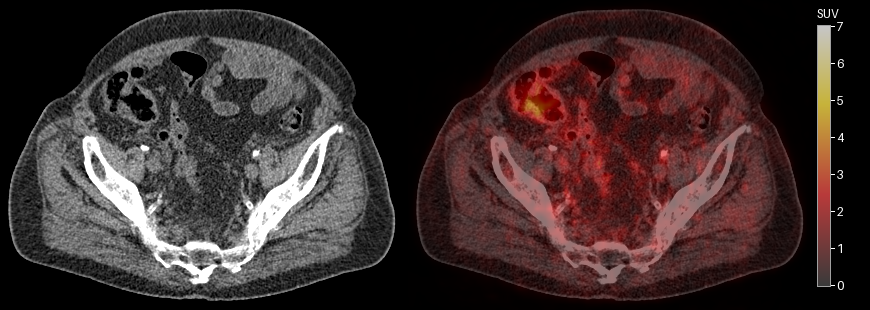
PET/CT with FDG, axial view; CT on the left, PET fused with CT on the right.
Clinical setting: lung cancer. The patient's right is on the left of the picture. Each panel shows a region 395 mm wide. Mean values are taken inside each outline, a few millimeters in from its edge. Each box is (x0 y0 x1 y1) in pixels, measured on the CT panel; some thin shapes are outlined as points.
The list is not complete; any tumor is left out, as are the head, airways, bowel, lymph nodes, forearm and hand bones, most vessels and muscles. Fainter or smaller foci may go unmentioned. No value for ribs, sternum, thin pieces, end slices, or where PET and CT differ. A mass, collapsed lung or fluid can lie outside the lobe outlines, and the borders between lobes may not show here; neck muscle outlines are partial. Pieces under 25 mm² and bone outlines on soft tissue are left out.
Pelvis.
Outlined structures:
- Left iliac artery: (253 151 259 157)
- Right iliac artery: (140 146 147 151)
- Left iliac vein: (245 163 258 179)
- Right iliac vein: (147 155 161 171)
- Left deep back muscles: (216 272 226 280)
- Left gluteus maximus: (244 232 350 279); SUVmean 0.7
- Right gluteus maximus: (42 211 164 279); SUVmean 0.6
- Left gluteus medius: (284 149 363 233); SUVmean 1.0
- Right gluteus medius: outline 45,149 55,152 59,171 73,190 97,211 113,218 119,224 118,228 93,219 67,219 54,210 43,190 40,174 40,154; SUVmean 0.7
- Left gluteus minimus: outline 333,138 343,138 347,148 336,164 332,180 312,202 296,208 294,204 321,176 325,152; SUVmean 0.8
- Right gluteus minimus: outline 62,141 69,141 78,149 82,170 110,201 112,208 94,202 68,173 59,150; SUVmean 0.6
- Left iliopsoas: (257 126 324 183); SUVmean 1.0
- Right iliopsoas: outline 79,121 125,151 138,151 143,158 138,176 130,179 120,174 103,156 97,141 77,131; SUVmean 0.8
- Left ilium: outline 334,125 340,126 340,130 332,133 326,142 322,167 310,192 285,212 255,250 252,223 261,203 272,189 297,170 312,143; SUVmean 0.9
- Right ilium: outline 88,136 95,137 99,152 108,165 133,183 144,210 150,209 148,224 153,231 150,241 143,239 139,226 123,215 89,178 82,147 83,137; SUVmean 1.1
- Sacrum: outline 254,212 256,215 251,223 253,254 237,271 221,265 218,258 207,281 192,282 194,275 190,271 177,264 165,267 154,256 151,244 154,237 177,248 191,242 211,243 221,251 236,248 243,244; SUVmean 0.8